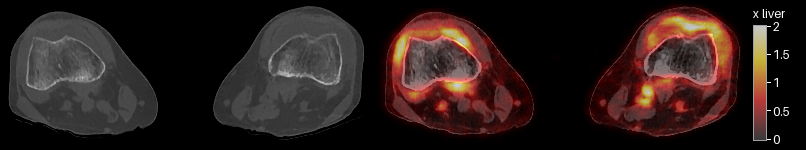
FDG PET/CT, axial slice (bone window); CT on the left, PET fused with CT on the right.
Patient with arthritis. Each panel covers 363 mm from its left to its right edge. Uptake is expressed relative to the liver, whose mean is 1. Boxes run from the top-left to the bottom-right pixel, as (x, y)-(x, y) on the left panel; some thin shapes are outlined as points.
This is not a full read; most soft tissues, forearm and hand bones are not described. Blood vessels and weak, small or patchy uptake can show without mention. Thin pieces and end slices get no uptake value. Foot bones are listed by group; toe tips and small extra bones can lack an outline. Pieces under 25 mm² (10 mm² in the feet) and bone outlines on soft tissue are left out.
Level of the knees.
Anatomy and uptake:
- Left femur: (269, 31)-(343, 86); mean uptake 0.1 times the liver's
- Right femur: (24, 35)-(105, 90); mean uptake 0.1 times the liver's
An area of increased uptake lies in the left knee region, next to the left femur, covering (270, 16)-(354, 73); peak above 2 times the liver's mean, the top of the scale. Increased uptake in the right knee region, next to the right femur covers (16, 25)-(97, 70) (peak above 2 times the liver's mean, the top of the scale). There is a focus of increased uptake in the right knee region, next to the right femur (peak above 2 times the liver's mean, the top of the scale), at (66, 80)-(97, 94). Focal uptake in the left knee region, next to the left femur, at (260, 77)-(296, 106): peak above 2 times the liver's mean, the top of the scale. There is a focus of increased uptake in the right knee region, next to the right femur (peak uptake 1.2 times the liver's mean), at (31, 91)-(46, 98). Blood vessels and other physiologic uptake can look like this, as can disease.